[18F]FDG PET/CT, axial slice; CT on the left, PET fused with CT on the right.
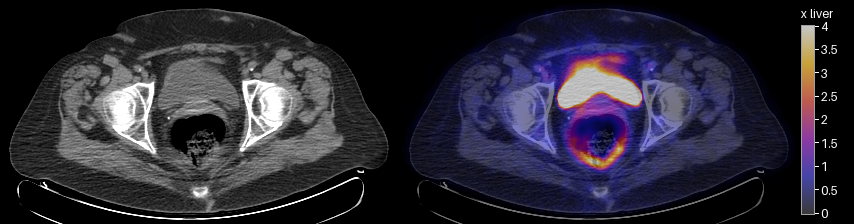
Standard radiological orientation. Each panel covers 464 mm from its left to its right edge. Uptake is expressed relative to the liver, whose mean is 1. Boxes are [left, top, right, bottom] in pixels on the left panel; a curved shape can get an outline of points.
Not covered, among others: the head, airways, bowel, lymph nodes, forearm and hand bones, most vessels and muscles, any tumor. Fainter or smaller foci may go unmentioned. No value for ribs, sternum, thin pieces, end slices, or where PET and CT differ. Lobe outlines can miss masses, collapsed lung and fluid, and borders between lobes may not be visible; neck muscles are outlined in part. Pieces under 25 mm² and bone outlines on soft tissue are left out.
Pelvic level.
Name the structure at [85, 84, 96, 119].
Right gluteus minimus.
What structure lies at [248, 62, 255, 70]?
Left external iliac or femoral artery.
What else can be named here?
Right external iliac or femoral vein: [141, 70, 147, 79]
Left gluteus maximus: outline 325,117 330,120 336,137 335,145 328,151 235,187 224,184 226,176 255,153 301,135; about 0.3 x liver
Right pelvic bone around the acetabulum: [114, 83, 154, 152]; about 0.6 x liver
Left iliopsoas muscle: [260, 58, 283, 80]; about 0.3 x liver
Left gluteus minimus: [299, 86, 305, 104]
Left femur: [259, 86, 290, 120]; about 0.1 x liver
Right iliopsoas muscle: [111, 64, 134, 83]; about 0.6 x liver
Bladder: [158, 59, 238, 108]; peak above the display maximum of 4 x liver
Right femur: [104, 89, 135, 125]; about 0.4 x liver
Left pelvic bone around the acetabulum: [240, 80, 281, 150]; about 0.5 x liver
Coccyx or lowest sacrum: [193, 187, 207, 197]
Left external iliac or femoral vein: [242, 68, 248, 76]
Right gluteus maximus: outline 69,128 95,143 121,149 156,167 173,178 177,188 171,190 121,176 66,156 60,149 60,143 64,132; about 0.3 x liver
Left gluteus medius: [308, 91, 321, 120]
Right external iliac or femoral artery: [134, 65, 141, 71]
Right gluteus medius: [63, 89, 86, 126]; about 0.4 x liver
There is also increased uptake at [172, 137, 225, 168] (peak above the display maximum of 4 x liver).